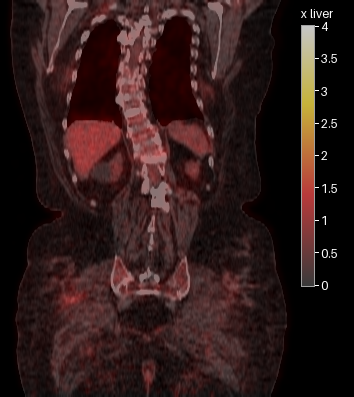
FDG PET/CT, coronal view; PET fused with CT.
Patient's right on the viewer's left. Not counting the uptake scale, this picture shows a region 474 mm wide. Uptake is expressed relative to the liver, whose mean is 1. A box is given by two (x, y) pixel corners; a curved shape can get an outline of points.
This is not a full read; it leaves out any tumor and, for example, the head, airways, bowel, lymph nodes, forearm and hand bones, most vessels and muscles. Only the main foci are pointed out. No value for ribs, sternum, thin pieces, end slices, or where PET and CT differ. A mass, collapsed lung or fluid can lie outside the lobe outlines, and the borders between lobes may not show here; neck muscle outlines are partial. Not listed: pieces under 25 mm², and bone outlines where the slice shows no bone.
The plane lies in the back part of the trunk.
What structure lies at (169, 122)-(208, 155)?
Spleen, mean uptake 0.7 times the liver's.
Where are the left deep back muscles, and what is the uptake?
At (153, 200)-(195, 274) and (149, 0)-(164, 18); mean uptake 0.3 times the liver's.
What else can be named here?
Right gluteus maximus: (53, 263)-(124, 387); mean uptake 0.4 times the liver's
Vertebrae (parts of 15 levels): (144, 6)-(148, 12) and (157, 13)-(162, 21) and (138, 16)-(151, 24) and (127, 19)-(140, 33) and (144, 28)-(157, 37) and (127, 34)-(136, 43) and (142, 38)-(148, 46) and (125, 50)-(129, 62) and (138, 53)-(143, 62) and (120, 66)-(138, 80) and (119, 81)-(140, 96) and (121, 100)-(143, 115) and (125, 113)-(148, 130) and (130, 125)-(155, 146) and (136, 141)-(163, 162) and (154, 159)-(165, 174) and (140, 166)-(148, 187) and (141, 181)-(146, 193) and (151, 181)-(170, 208) and (166, 203)-(168, 212) and (148, 216)-(154, 230) and (150, 234)-(152, 243); mean uptake 0.7 times the liver's
Left scapula: outline (215, 0) (228, 0) (228, 2) (222, 3) (220, 43) (216, 71) (213, 77) (212, 72) (218, 52) (220, 22) (217, 13) (208, 8) (208, 3) (214, 3); mean uptake 0.3 times the liver's
Sacrum: (119, 266)-(178, 299); mean uptake 0.5 times the liver's
Right deep back muscles: (114, 191)-(149, 274) and (127, 0)-(144, 18); mean uptake 0.3 times the liver's
Left ilium: (173, 256)-(189, 299); mean uptake 0.6 times the liver's
Right ribs: (111, 6)-(115, 8) and (92, 16)-(105, 24) and (119, 16)-(126, 24) and (118, 28)-(126, 40) and (81, 31)-(88, 43) and (121, 44)-(124, 52) and (75, 50)-(80, 58) and (119, 63)-(122, 68) and (72, 72)-(76, 80) and (67, 94)-(70, 105) and (62, 119)-(66, 130) and (64, 150)-(68, 158) and (73, 175)-(76, 183) and (91, 200)-(94, 205)
Liver: (65, 122)-(119, 177); here 1.0 times the whole liver's mean
Right ilium: (111, 256)-(129, 293); mean uptake 0.7 times the liver's
Right scapula: outline (67, 0) (76, 0) (77, 3) (87, 3) (87, 5) (85, 6) (85, 8) (73, 8) (72, 12) (70, 12) (67, 16) (60, 34) (58, 46) (56, 47) (55, 52) (52, 56) (51, 71) (48, 71) (48, 66) (51, 62) (51, 56) (59, 37) (60, 28) (62, 27) (65, 16) (68, 12)
Left psoas: (169, 172)-(173, 180)
Left gluteus maximus: (163, 266)-(241, 383); mean uptake 0.3 times the liver's
Left kidney: (185, 163)-(198, 174)
Left lower lobe: (149, 38)-(200, 124); mean uptake 0.4 times the liver's
Right lower lobe: (68, 41)-(121, 127); mean uptake 0.4 times the liver's
Left upper lobe: (163, 19)-(189, 43)
Left ribs: (164, 9)-(175, 18) and (182, 9)-(193, 18) and (193, 22)-(198, 33) and (159, 25)-(163, 30) and (192, 34)-(198, 46) and (150, 38)-(155, 46) and (145, 47)-(149, 58) and (191, 47)-(197, 58) and (141, 63)-(146, 71) and (190, 63)-(195, 74) and (139, 75)-(144, 90) and (191, 81)-(196, 90) and (141, 94)-(145, 99) and (197, 100)-(202, 108) and (208, 125)-(213, 137) and (209, 156)-(212, 165)
Right kidney: (93, 153)-(121, 180)
Right upper lobe: (89, 22)-(118, 43); mean uptake 0.3 times the liver's